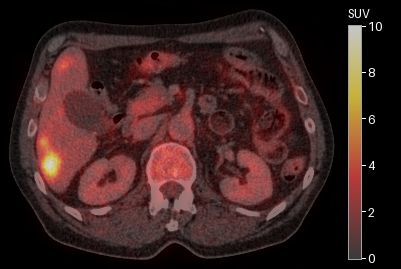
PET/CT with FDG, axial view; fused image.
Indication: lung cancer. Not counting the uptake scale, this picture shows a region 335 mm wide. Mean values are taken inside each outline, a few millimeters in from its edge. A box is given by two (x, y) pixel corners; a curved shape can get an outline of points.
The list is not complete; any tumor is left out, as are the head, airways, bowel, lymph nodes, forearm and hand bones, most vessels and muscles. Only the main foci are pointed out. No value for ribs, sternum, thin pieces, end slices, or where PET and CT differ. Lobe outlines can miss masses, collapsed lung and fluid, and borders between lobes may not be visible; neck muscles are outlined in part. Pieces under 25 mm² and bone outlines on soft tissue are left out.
Abdominal level.
| Structure | Location | Uptake |
|---|---|---|
| gallbladder | (62, 91)-(109, 133) | SUVmean 1.1 |
| left kidney | (219, 149)-(272, 204) | SUVmean 2.1 |
| right kidney | (77, 155)-(135, 204) | SUVmean 2.1 |
| liver | (37, 48)-(96, 191) and (36, 145)-(40, 160) | SUVmean 2.0 |
| pancreas | (127, 83)-(173, 116) | SUVmean 2.3 |
| aorta | (168, 114)-(193, 139) | SUVmean 1.7 |
| inferior vena cava | (133, 117)-(158, 139) | SUVmean 1.7 |
| left deep back muscles | (182, 203)-(249, 241) | SUVmean 0.7 |
| right deep back muscles | (91, 208)-(163, 242) | SUVmean 0.8 |
| vertebrae (parts of two levels) | (146, 143)-(196, 215) and (175, 199)-(187, 210) and (157, 200)-(167, 209) and (166, 220)-(177, 230) | SUVmean 3.1 |
| right ribs | (34, 89)-(44, 99) and (28, 118)-(36, 134) and (34, 172)-(46, 193) and (65, 206)-(81, 219) and (91, 208)-(109, 213) | - |
| left ribs | (296, 86)-(306, 102) and (304, 118)-(313, 131) and (304, 168)-(312, 187) and (268, 202)-(286, 217) and (237, 208)-(260, 214) | - |
There is increased uptake at (39, 136)-(61, 179) and (61, 62)-(66, 67) (highest among them: peak SUV 9.8 in this picture).